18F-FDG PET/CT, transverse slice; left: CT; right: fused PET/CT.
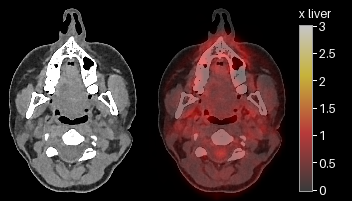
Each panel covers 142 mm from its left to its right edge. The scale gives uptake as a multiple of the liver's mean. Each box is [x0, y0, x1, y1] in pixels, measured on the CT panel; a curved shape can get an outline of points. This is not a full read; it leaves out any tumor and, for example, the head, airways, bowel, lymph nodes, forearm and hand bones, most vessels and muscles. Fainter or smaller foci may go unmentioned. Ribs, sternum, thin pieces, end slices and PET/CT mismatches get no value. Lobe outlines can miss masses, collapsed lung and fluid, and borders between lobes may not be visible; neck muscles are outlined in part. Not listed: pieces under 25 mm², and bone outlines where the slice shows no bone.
Level of the upper cervical spine.
Cervical vertebrae (parts of two levels): [62, 129, 83, 145] and [92, 136, 97, 145] and [47, 147, 57, 157] and [81, 152, 95, 158].